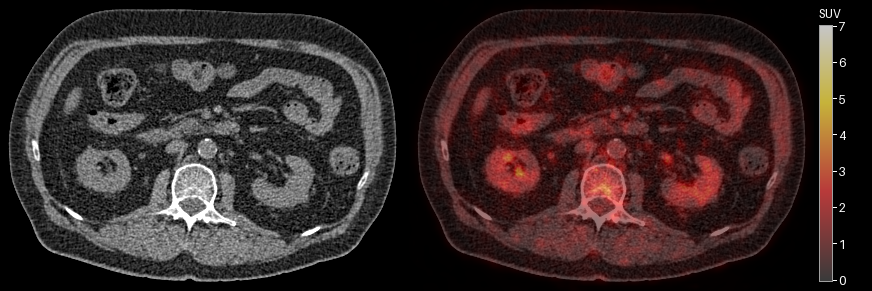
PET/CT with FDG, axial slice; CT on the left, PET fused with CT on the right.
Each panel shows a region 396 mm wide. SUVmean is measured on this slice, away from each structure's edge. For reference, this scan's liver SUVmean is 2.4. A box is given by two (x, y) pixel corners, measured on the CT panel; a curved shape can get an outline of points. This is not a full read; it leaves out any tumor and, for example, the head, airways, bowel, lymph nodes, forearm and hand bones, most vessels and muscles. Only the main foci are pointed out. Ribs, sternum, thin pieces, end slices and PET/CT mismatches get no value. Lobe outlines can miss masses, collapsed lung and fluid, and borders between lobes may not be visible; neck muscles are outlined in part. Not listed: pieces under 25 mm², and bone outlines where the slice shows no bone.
Abdominal level.
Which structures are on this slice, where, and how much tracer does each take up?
| Structure | Location | Uptake |
|---|---|---|
| left kidney | (251, 154)-(313, 207) | mean SUV 2.2, similar to the liver |
| right kidney | (77, 148)-(130, 192) | mean SUV 2.1, similar to the liver |
| liver | (65, 88)-(79, 112) | - |
| pancreas | (169, 117)-(199, 136) | - |
| aorta | (197, 137)-(216, 158) | mean SUV 1.5, below the liver |
| IVC | (166, 139)-(187, 153) | - |
| left paraspinal muscles | (192, 225)-(279, 263) | mean SUV 0.9 |
| right paraspinal muscles | (102, 219)-(182, 257) | mean SUV 1.0 |
| left psoas muscle | (219, 173)-(233, 209) | mean SUV 1.0 |
| right psoas muscle | (152, 171)-(167, 203) | mean SUV 0.8 |
| vertebra | (160, 164)-(235, 229) | mean SUV 2.3 |
| right ribs | (32, 141)-(39, 160) and (65, 207)-(81, 218) | - |
| left ribs | (359, 171)-(368, 187) and (303, 227)-(321, 235) | - |